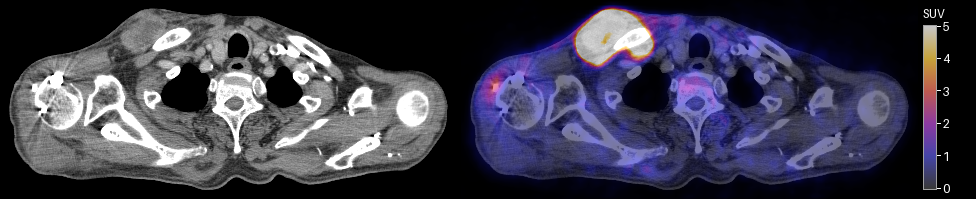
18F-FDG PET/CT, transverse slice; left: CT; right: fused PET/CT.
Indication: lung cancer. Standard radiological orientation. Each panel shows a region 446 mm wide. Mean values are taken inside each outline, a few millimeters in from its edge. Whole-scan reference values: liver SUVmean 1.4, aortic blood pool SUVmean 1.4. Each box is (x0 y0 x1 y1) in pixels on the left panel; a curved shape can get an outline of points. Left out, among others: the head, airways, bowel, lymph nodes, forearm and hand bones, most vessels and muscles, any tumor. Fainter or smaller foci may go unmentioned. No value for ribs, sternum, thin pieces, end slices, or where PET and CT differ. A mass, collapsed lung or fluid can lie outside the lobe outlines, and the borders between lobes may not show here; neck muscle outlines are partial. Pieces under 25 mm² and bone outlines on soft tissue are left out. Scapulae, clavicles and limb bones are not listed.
Level of the thoracic inlet.
The upper lobe of the left lung is at (267 68 300 106). Upper lobe of the right lung, (163 65 208 110), mean SUV 0.1, well below the liver. The left paraspinal muscles are at (243 114 271 147), mean SUV 0.8. Right paraspinal muscles (198 116 230 150): mean SUV 0.3. The vertebrae (parts of two levels) are at (229 73 251 80) and outline 220,81 250,88 254,100 262,105 246,115 240,124 237,152 231,127 212,110 217,104 215,98, mean SUV 1.0. Right ribs: (166 67 179 78) and (210 81 215 90) and (144 91 159 107). The left ribs are at (294 71 308 83) and (254 79 264 93) and (301 96 319 112).
An area of increased uptake lies at the level of the chest, right of the midline, covering (112 8 193 66); peak above the display maximum of SUV 5. A focus of increased uptake lies at the level of the lower neck or upper chest, 20 cm right of the midline, at (30 78 37 91); SUV up to 2.8 here.